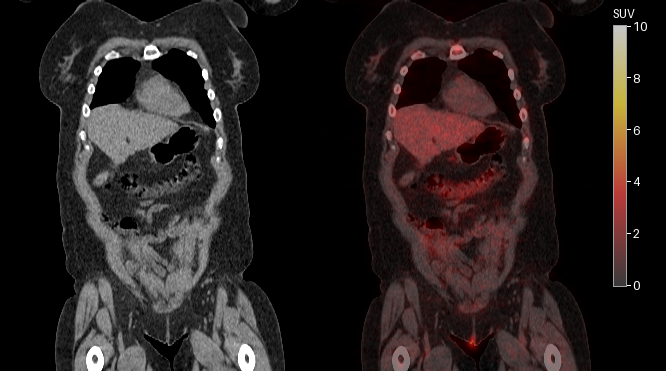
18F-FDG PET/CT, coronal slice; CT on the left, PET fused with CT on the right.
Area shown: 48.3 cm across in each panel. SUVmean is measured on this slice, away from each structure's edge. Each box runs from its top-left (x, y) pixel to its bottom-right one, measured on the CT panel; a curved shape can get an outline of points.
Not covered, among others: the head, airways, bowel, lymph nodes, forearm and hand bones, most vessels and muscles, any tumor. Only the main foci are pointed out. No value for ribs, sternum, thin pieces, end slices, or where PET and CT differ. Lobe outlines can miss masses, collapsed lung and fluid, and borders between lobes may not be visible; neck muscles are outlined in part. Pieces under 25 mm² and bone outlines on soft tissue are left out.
The plane lies in the front part of the trunk.
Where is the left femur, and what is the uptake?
At (238, 343) to (254, 370); SUVmean about 0.7.
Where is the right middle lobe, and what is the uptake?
At (91, 69) to (135, 108); SUVmean about 0.4, well below the liver.
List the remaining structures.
Stomach: (148, 126) to (198, 164); SUVmean about 0.8, well below the liver
Left ribs: (187, 51) to (195, 59) and (201, 69) to (206, 80) and (207, 90) to (213, 100) and (213, 109) to (220, 121) and (218, 137) to (221, 147)
Right upper lobe: (105, 58) to (138, 70)
Right ventricle: (140, 75) to (180, 115); SUVmean about 1.2, below the liver
Right ribs: (106, 52) to (118, 59) and (95, 67) to (101, 76) and (88, 84) to (94, 93) and (83, 105) to (89, 115) and (81, 131) to (83, 138)
Myocardium: (179, 99) to (189, 111)
Sternum: (144, 45) to (158, 59)
Right femur: (86, 345) to (102, 370); SUVmean about 0.8
Liver: (87, 105) to (178, 162) and (94, 172) to (107, 184); SUVmean about 2.1
Left upper lobe: outline (171, 51) (181, 52) (193, 60) (198, 67) (200, 78) (202, 79) (201, 89) (206, 94) (207, 104) (211, 109) (214, 122) (213, 125) (204, 121) (201, 114) (191, 106) (182, 91) (183, 88) (176, 81) (166, 78) (154, 68) (154, 62) (167, 56); SUVmean about 0.3, well below the liver
There is increased uptake outside the named organs at (164, 339) to (166, 344) (peak SUV 4.8 in this picture).